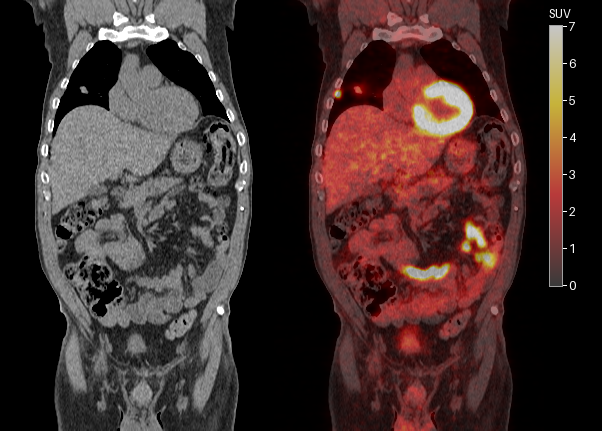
18F-FDG PET/CT, coronal reformat; CT on the left, PET fused with CT on the right.
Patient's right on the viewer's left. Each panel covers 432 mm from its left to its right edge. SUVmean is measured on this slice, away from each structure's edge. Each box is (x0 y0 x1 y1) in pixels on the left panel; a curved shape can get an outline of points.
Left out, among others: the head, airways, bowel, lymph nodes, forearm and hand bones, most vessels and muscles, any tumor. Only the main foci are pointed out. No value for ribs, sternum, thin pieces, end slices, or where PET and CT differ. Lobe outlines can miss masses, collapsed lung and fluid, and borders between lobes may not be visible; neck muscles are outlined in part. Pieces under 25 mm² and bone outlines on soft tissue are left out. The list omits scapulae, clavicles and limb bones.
The plane lies in the middle of the trunk.
Structures:
- Gallbladder: (87 186 106 196); mean SUV 1.4
- Liver: (48 107 172 213); mean SUV 2.5
- Lower lobe of the left lung: (204 107 227 119)
- Lower lobe of the right lung: outline 68,97 81,102 66,110 58,123 53,126 61,99 65,101
- Middle lobe of the right lung: outline 70,90 75,90 76,95 82,99 90,99 94,96 101,97 104,99 104,102 107,103 107,106 95,104 92,100 82,102 76,98 70,98 and (96 84 111 91) and (68 82 76 87)
- Upper lobe of the left lung: outline 166,39 173,41 181,51 189,52 197,63 203,67 213,86 215,98 221,106 211,106 202,111 201,99 187,81 171,78 159,70 146,51 148,47 157,45; mean SUV 0.5
- Upper lobe of the right lung: (69 41 120 85); mean SUV 0.5
- Pancreas: (119 176 181 207); mean SUV 2.1
- Stomach with its contents: (171 139 201 171); mean SUV 2.0
- Heart muscle: outline 165,84 173,84 184,88 195,101 198,115 193,125 189,128 184,130 159,130 158,128 152,128 143,121 140,105 143,105 155,120 167,126 182,126 190,119 192,115 190,103 179,91 171,89 158,96 151,95 152,88 164,86; above the display maximum of SUV 7
- Right atrium: (107 82 135 121); mean SUV 1.9
- Left ventricle: (141 90 191 125); mean SUV 5.0
- Right ventricle: outline 136,105 138,105 140,109 142,121 148,126 143,126 138,121 135,121 133,119 136,111
- Aorta: (118 56 144 98); mean SUV 1.9
- Right iliac or femoral artery: (96 358 99 366)
- Portal or splenic vein: (110 174 117 179)
- Pulmonary trunk: (141 66 160 87); mean SUV 1.8
- Left iliopsoas muscle: (202 324 215 359)
- Left pelvic bone: (218 305 223 314)
- Sternum: (119 22 151 40)
- Right ribs: (98 28 107 38) and (86 43 92 51) and (72 60 78 68) and (61 79 67 87) and (52 99 58 108) and (48 120 52 130) and (42 144 47 155) and (41 172 48 181)
- Left ribs: (159 28 167 40) and (178 43 184 50) and (195 54 201 63) and (208 71 214 80) and (216 90 222 100) and (226 111 232 121) and (237 133 243 143) and (240 161 246 171)
Focal uptake in the right lung field, in or next to the lower lobe of the right lung, at (60 90 67 98): peak above the display maximum of SUV 7.
There is also increased uptake at (188 221 210 250) and (201 251 220 267) (brightest of these: peak above the display maximum of SUV 7), outside the named organs. Uptake is also increased at (128 264 175 280) (peak above the display maximum of SUV 7).